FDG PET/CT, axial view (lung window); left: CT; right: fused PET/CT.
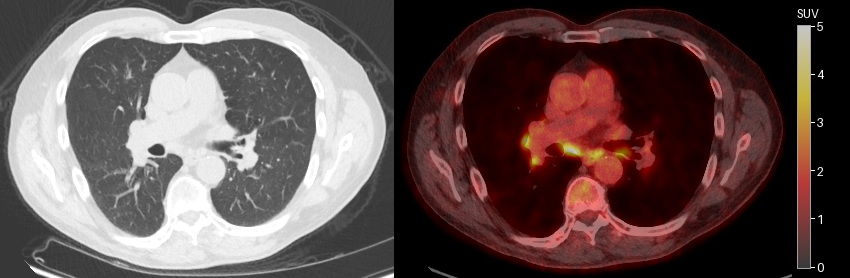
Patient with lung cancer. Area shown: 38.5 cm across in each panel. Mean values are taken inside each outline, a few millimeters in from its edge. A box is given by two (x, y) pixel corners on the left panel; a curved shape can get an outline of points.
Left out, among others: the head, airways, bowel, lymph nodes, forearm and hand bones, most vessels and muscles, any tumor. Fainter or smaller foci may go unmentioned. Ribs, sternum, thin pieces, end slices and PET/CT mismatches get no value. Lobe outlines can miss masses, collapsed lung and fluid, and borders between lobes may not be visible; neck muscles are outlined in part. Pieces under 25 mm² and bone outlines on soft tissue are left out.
Chest.
[{"structure": "lower lobe of the left lung", "location": "(211, 132)-(315, 227)", "uptake": "mean SUV 0.5"}, {"structure": "lower lobe of the right lung", "location": "(82, 152)-(182, 236)", "uptake": "mean SUV 0.6"}, {"structure": "middle lobe of the right lung", "location": "(88, 128)-(128, 160)"}, {"structure": "upper lobe of the left lung", "location": "(183, 38)-(315, 150)", "uptake": "mean SUV 0.4"}, {"structure": "upper lobe of the right lung", "location": "(65, 37)-(181, 167)", "uptake": "mean SUV 0.4"}, {"structure": "aorta", "location": "(153, 74)-(187, 110) and (196, 157)-(224, 184)", "uptake": "mean SUV 1.9"}, {"structure": "pulmonary artery", "location": "outline (197, 69) (207, 70) (214, 80) (215, 95) (209, 110) (179, 136) (140, 146) (137, 134) (141, 129) (187, 104) (190, 97) (188, 75) and (247, 154)-(254, 163)", "uptake": "mean SUV 1.7"}, {"structure": "left paraspinal muscles", "location": "(199, 230)-(233, 249)", "uptake": "mean SUV 0.8"}, {"structure": "right paraspinal muscles", "location": "(164, 233)-(190, 254)", "uptake": "mean SUV 0.9"}, {"structure": "left scapula", "location": "(323, 134)-(352, 183)"}, {"structure": "right scapula", "location": "outline (33, 152) (51, 166) (61, 199) (56, 195) (50, 178) (34, 159)"}, {"structure": "sternum", "location": "(165, 31)-(202, 42)"}, {"structure": "vertebrae (parts of two levels)", "location": "(168, 177)-(206, 214) and (196, 216)-(207, 223) and (176, 221)-(209, 238)", "uptake": "mean SUV 2.2"}, {"structure": "right ribs", "location": "(79, 34)-(103, 54) and (57, 81)-(65, 105) and (59, 127)-(68, 150) and (73, 170)-(88, 201) and outline (167, 212) (173, 214) (175, 221) (168, 237) (158, 245) (137, 246) (116, 238) (153, 236) (167, 223)"}, {"structure": "left ribs", "location": "(249, 32)-(255, 37) and (288, 43)-(307, 59) and (313, 79)-(323, 99) and (316, 115)-(325, 137) and (304, 157)-(317, 188) and outline (208, 205) (217, 217) (238, 227) (263, 226) (286, 218) (281, 226) (268, 233) (226, 233) (207, 216)"}]
There is a focus of increased uptake in the chest, near the midline, next to the lower lobe of the right lung (SUV up to 4.8 here), at (166, 146)-(180, 154). A focus of increased uptake lies at the edge of the middle lobe of the right lung, at (125, 137)-(129, 143); SUV up to 4.3 here.